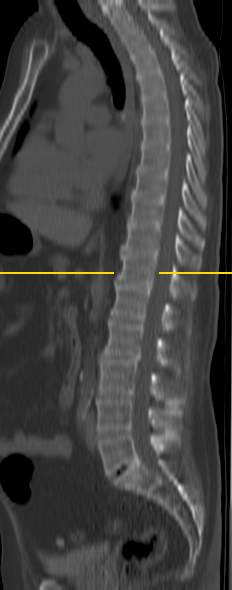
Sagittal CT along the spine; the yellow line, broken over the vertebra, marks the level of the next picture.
The line runs through the body of T12.
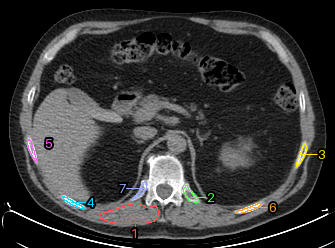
CT, axial slice, soft-tissue window.
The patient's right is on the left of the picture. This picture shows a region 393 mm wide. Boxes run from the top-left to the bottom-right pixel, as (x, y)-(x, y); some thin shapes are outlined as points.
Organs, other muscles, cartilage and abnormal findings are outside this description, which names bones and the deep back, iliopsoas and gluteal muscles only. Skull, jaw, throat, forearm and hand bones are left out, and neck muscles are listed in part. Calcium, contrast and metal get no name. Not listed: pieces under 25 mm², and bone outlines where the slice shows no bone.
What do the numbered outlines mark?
1: right paraspinal muscles
2: left rib 12
3: left rib 10
4: right rib 11
5: right rib 10
6: left rib 11
7: right rib 12
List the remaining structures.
T12: (146, 155)-(183, 205)
Left rib 9: (300, 94)-(304, 110)
Right rib 9: (28, 87)-(34, 102)
Left paraspinal muscles: (167, 204)-(225, 226)